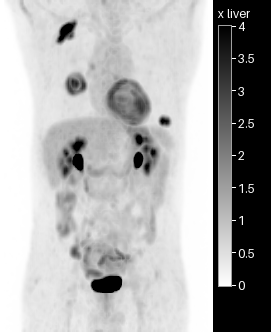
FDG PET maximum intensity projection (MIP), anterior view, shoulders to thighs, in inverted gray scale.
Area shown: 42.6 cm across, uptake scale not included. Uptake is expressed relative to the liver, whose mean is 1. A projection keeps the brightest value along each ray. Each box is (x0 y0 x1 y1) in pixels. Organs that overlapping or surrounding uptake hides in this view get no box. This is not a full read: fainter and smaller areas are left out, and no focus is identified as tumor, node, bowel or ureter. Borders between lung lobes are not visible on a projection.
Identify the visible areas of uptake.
| Structure | Location | Uptake |
|---|---|---|
| heart | (85 69 151 127) | peak uptake 3.2 times the liver's mean |
| liver | (42 116 131 192) | projected value about 1.1 x the liver's mean |
| spleen | (127 124 174 155) | projected value about 0.9 x the liver's mean |
| left kidney | (125 129 161 180) | peak above 4 times the liver's mean, the top of the scale |
| right kidney | (52 129 91 180) | peak above 4 times the liver's mean, the top of the scale |
| urinary bladder | (86 269 123 295) | peak above 4 times the liver's mean, the top of the scale |
A focus of increased uptake lies in the chest, right of the midline, at (56 19 78 44); peak above 4 times the liver's mean, the top of the scale. A focus of increased uptake lies in the left lung field, in or next to the left lower lobe, at (158 115 171 127); peak above 4 times the liver's mean, the top of the scale. There is a focus of increased uptake in the right lung field, in or next to the right lower lobe (peak uptake 3.5 times the liver's mean), at (64 72 87 95).
Further areas of uptake project over the abdomen or pelvis at (97 250 124 265) and (71 246 79 257); highest among them: peak uptake 2.8 times the liver's mean.